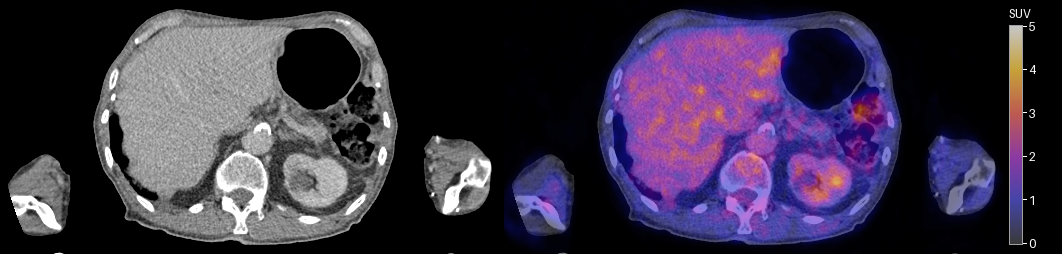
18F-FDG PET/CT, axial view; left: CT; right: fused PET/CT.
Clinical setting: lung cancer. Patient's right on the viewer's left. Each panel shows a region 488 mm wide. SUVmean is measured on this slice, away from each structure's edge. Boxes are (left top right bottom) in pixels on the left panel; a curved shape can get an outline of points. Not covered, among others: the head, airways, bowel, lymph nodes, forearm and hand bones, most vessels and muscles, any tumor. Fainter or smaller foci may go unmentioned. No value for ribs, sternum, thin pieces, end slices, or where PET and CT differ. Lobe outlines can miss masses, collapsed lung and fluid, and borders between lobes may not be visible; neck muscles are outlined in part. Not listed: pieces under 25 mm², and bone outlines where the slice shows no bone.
Level of the lung bases and upper abdomen.
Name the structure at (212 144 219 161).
Right adrenal gland.
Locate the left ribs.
At (383 111 388 126) and (378 147 385 163) and (346 194 365 214) and (300 216 319 223).
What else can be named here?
Left kidney: (283 154 347 206); SUVmean 2.2
Right humerus: (12 195 60 228); SUVmean 1.1
Right deep back muscles: (172 210 234 232); SUVmean 1.1
Left adrenal gland: (278 130 299 140)
Left humerus: (443 159 490 212); SUVmean 0.4
Pancreas: outline 286,99 299,105 302,110 300,115 306,121 320,122 325,127 327,133 320,143 314,140 310,127 296,117 288,115 289,108 284,103
Stomach: (272 28 360 110); SUVmean 0.3
Aorta: (241 128 273 153); SUVmean 1.9
Liver: (115 27 291 190); SUVmean 2.1
Inferior vena cava: (211 124 227 140)
Right lower lobe: (109 116 126 167) and (138 190 156 198)
Left deep back muscles: (249 210 303 237); SUVmean 1.1
Portal and splenic vein: (280 111 313 138)
Vertebrae (parts of two levels): (217 151 267 220) and (221 194 231 209) and (226 204 256 232) and (277 205 285 210); SUVmean 2.0
Right ribs: (109 68 117 87) and (101 110 108 121) and (106 147 111 166) and (137 196 151 210) and (189 205 202 212)